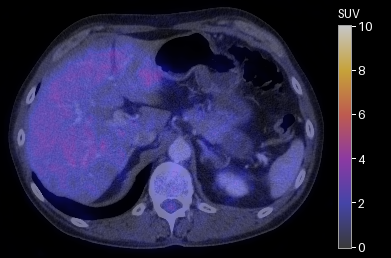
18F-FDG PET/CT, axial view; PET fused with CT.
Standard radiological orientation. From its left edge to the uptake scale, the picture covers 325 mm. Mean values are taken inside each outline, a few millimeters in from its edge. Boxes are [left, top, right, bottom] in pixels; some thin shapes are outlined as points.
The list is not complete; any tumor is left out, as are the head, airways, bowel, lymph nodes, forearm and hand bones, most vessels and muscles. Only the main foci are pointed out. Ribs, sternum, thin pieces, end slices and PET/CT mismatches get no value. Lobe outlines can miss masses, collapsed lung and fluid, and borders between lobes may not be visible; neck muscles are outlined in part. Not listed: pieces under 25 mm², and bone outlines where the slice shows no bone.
Lower chest and upper abdomen.
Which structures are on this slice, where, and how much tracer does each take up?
| Structure | Location | Uptake |
|---|---|---|
| left adrenal gland | [198, 141, 212, 163] | - |
| right adrenal gland | [129, 147, 134, 155] | - |
| left kidney | [218, 175, 246, 195] | - |
| liver | [26, 36, 169, 203] | SUVmean 2.1 |
| right lower lobe | outline 147,165 151,166 139,197 128,209 109,217 83,218 67,214 56,207 33,180 34,175 52,195 99,208 125,198 | - |
| pancreas | [187, 113, 219, 138] | - |
| spleen | [266, 138, 303, 198] | SUVmean 1.6 |
| stomach | [155, 31, 253, 166] | SUVmean 0.7 |
| aorta | [169, 141, 189, 161] | SUVmean 1.6 |
| inferior vena cava | [132, 130, 154, 144] | SUVmean 1.3 |
| portal and splenic vein | [110, 108, 126, 124] and [257, 155, 268, 164] | - |
| left deep back muscles | [177, 215, 253, 240] | SUVmean 0.8 |
| right deep back muscles | [100, 216, 166, 238] | SUVmean 0.7 |
| vertebra | [149, 162, 192, 231] | SUVmean 1.8 |
| right ribs | [26, 88, 34, 103] and [18, 130, 23, 146] and [32, 184, 43, 201] and [132, 204, 145, 214] and [72, 218, 88, 226] | - |
| left ribs | [292, 79, 302, 94] and [306, 121, 313, 138] and [295, 171, 303, 187] and [197, 203, 215, 212] and [258, 208, 271, 217] | - |